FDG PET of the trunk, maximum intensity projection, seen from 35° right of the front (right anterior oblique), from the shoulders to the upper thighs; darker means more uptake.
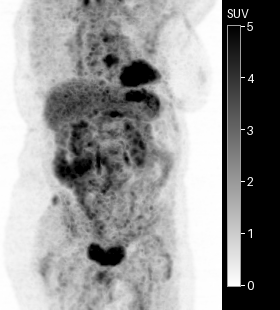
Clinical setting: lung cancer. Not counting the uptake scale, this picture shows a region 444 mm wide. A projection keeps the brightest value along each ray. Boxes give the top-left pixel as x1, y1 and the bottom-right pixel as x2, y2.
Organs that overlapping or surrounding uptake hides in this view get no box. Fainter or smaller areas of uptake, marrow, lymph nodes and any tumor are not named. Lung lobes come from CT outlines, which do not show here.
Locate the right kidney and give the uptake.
At x1=66 y1=119 x2=98 y2=169; peak above SUV 5, the top of the scale.
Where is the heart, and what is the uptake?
At x1=96 y1=48 x2=165 y2=96; peak above SUV 5, the top of the scale.
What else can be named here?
Left kidney: x1=121 y1=119 x2=150 y2=172; peak above SUV 5, the top of the scale
Urinary bladder: x1=85 y1=243 x2=127 y2=268; peak above SUV 5, the top of the scale
Liver: x1=42 y1=77 x2=148 y2=144; projected value about SUV 3.2
Focal uptake over the right iliopsoas, at x1=94 y1=150 x2=101 y2=171: peak above SUV 5, the top of the scale. There is a focus of increased uptake in the chest, left of the midline (peak above SUV 5, the top of the scale), at x1=101 y1=53 x2=119 y2=69. Focal uptake over the right deep back muscles, at x1=82 y1=0 x2=90 y2=6: peak above SUV 5, the top of the scale. Focal uptake over the left iliopsoas, at x1=122 y1=152 x2=129 y2=163: peak above SUV 5, the top of the scale. Focal uptake in the chest, near the midline, at x1=99 y1=33 x2=111 y2=42: peak SUV 4.9 in this picture. Focal uptake over the spine, at x1=105 y1=180 x2=112 y2=190: peak SUV 4.4 in this picture. At the edge of a vertebra, degenerative change or muscle can take up FDG; infection, inflammation or a tumor can look the same.
Further increased uptake at x1=101 y1=156 x2=113 y2=174 (peak SUV 4.9 in this picture) lies outside the named organs, though on this projection it may overlap them. There is also increased uptake at x1=56 y1=156 x2=93 y2=181 on this projection (peak above SUV 5, the top of the scale).